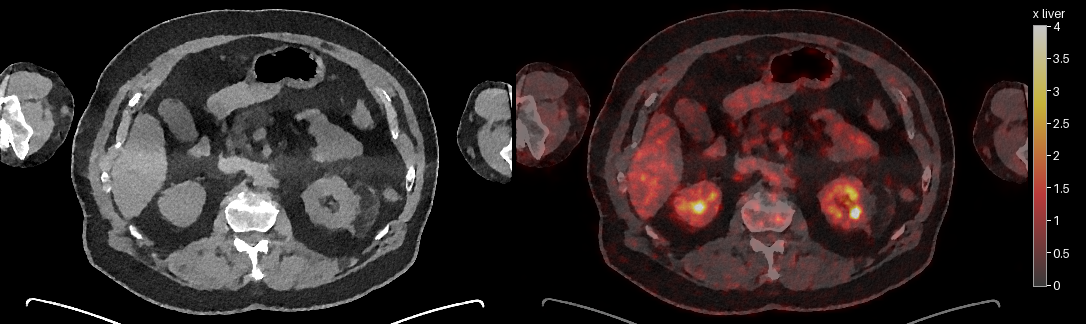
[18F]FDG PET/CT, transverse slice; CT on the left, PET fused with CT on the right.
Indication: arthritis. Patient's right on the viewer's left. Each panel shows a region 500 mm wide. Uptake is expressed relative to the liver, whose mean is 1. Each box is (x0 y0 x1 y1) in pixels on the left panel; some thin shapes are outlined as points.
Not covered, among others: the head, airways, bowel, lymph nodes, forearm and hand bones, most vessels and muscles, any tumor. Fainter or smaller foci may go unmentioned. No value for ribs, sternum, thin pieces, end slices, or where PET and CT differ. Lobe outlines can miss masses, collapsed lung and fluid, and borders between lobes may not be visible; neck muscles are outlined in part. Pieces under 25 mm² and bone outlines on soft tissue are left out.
The slice passes through the abdomen.
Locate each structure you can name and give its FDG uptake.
The gallbladder is at (158 99 194 139). Left kidney (302 175 363 228): mean uptake 1.4 times the liver's. The right kidney is at (156 180 205 225), mean uptake 1.7 times the liver's. The liver is at (112 113 166 216), here 1.0 times the whole liver's mean. Pancreas (226 108 266 150): mean uptake 0.5 times the liver's. Stomach (209 45 324 115): mean uptake 0.4 times the liver's. Aorta (252 169 272 187): mean uptake 0.9 times the liver's. Inferior vena cava, (218 157 244 173), mean uptake 0.8 times the liver's. The left deep back muscles are at (261 247 333 288), mean uptake 0.3 times the liver's. Right deep back muscles (171 250 250 286): mean uptake 0.3 times the liver's. Left psoas at (278 213 288 234). Right psoas: (214 213 227 239). Left humerus: (502 137 511 168). The right humerus is at (0 94 33 158), mean uptake 0.2 times the liver's. Vertebra, (226 203 277 231) and outline 235,241 241,241 250,248 254,248 261,241 266,243 266,250 259,250 255,255 258,270 263,277 253,279 253,266 249,254 244,250 236,250, mean uptake 0.6 times the liver's. Right ribs: (101 173 110 192) and (131 226 140 239). The left ribs are at (406 169 414 191) and (375 227 387 239).
On PET there is increased uptake at (320 212 324 217), (328 186 341 203) and (333 205 345 218), in or next to the left kidney (brightest of these: peak above 4 times the liver's mean, the top of the scale). On PET there is increased uptake at (163 199 190 214) and (192 192 199 199), in or next to the right kidney (highest among them: peak above 4 times the liver's mean, the top of the scale).